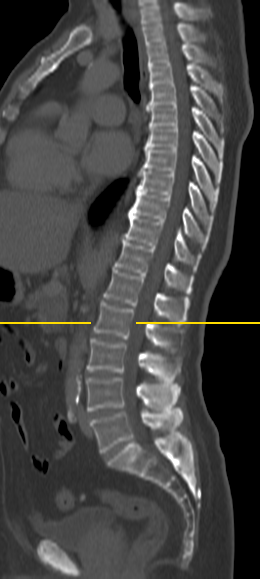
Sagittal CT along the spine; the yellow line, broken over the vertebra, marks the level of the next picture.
The slice is at L2.
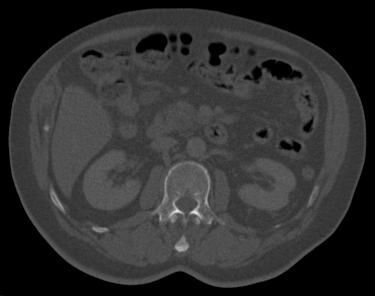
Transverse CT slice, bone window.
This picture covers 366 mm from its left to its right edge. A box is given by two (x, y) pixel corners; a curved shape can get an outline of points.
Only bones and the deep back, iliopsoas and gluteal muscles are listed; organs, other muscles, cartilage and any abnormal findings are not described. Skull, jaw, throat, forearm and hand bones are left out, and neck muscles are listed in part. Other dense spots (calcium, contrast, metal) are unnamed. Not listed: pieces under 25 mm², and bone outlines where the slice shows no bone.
Labeled structures:
Part of L1: (176, 238)-(187, 251)
L2: (151, 161)-(224, 223)
Left rib 11: (308, 185)-(318, 203)
Right rib 11: (50, 187)-(64, 210)
Right rib 12: (93, 227)-(107, 230)
Left paraspinal muscles: (191, 224)-(255, 264)
Right paraspinal muscles: (105, 222)-(176, 260)
Left psoas muscle: (214, 171)-(227, 207)
Right psoas muscle: (140, 168)-(159, 204)